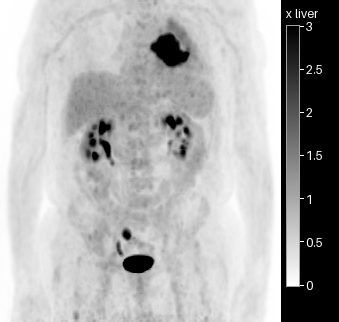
MIP of an FDG PET scan, anterior view, shoulders to thighs, in inverted gray scale.
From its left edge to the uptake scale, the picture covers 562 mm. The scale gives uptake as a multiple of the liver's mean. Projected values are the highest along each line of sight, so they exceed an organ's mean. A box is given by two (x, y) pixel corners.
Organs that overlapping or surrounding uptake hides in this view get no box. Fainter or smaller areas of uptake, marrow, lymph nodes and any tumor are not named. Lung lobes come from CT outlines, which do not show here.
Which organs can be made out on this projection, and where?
Liver, (63, 69)-(164, 137), around 1.1 on the scale as projected. Spleen, (157, 66)-(215, 122), around 1.0 on the scale as projected. The left kidney is at (154, 111)-(194, 167), peak above the display maximum of 3 x liver. The right kidney is at (75, 115)-(116, 170), peak above the display maximum of 3 x liver. The bladder is at (119, 254)-(154, 275), peak above the display maximum of 3 x liver.
Increased uptake in the chest, left of the midline covers (148, 19)-(192, 70) (peak above the display maximum of 3 x liver).
Further areas of uptake project over the abdomen or pelvis at (121, 229)-(131, 240) and (116, 241)-(122, 255); brightest of these: peak above the display maximum of 3 x liver.